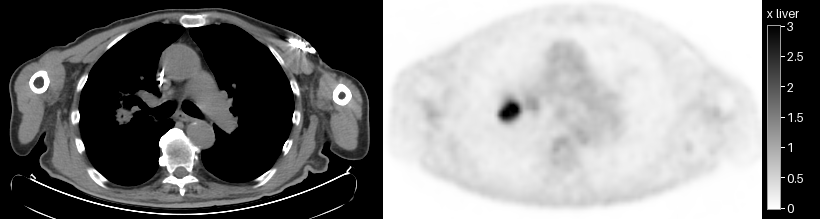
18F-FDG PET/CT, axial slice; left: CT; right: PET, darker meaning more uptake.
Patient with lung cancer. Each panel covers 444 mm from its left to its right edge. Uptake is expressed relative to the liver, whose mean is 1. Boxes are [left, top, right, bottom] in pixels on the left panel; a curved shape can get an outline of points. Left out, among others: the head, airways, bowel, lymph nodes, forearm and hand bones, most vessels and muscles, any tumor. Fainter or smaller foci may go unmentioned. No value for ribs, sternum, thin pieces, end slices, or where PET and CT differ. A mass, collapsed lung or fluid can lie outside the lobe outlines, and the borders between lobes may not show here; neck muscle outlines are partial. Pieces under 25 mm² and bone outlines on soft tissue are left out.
Thoracic level.
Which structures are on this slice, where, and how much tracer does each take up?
Left lower lobe, [202, 126, 285, 181], mean uptake 0.2 times the liver's. The right lower lobe is at [90, 119, 173, 185], mean uptake 0.3 times the liver's. The left upper lobe is at [190, 24, 294, 140], mean uptake 0.2 times the liver's. The right upper lobe is at [79, 23, 183, 154], mean uptake 0.2 times the liver's. The aorta is at [163, 45, 199, 77] and [187, 119, 214, 148], mean uptake 0.8 times the liver's. The pulmonary artery is at [189, 76, 232, 127], mean uptake 0.8 times the liver's. Left deep back muscles: [187, 184, 213, 196]. The right deep back muscles are at [151, 184, 176, 197]. Left humerus [333, 83, 350, 104]: mean uptake 0.2 times the liver's. Right humerus, [30, 70, 49, 92], mean uptake 0.3 times the liver's. Sternum at [180, 15, 205, 26]. Vertebrae (parts of two levels) [162, 135, 195, 172] and [163, 176, 197, 187] and [180, 188, 183, 194]: mean uptake 0.7 times the liver's. Right ribs: [107, 35, 124, 49] and [77, 76, 86, 91] and [72, 111, 78, 124] and [76, 140, 84, 153] and [89, 169, 107, 187]. The left ribs are at [270, 49, 283, 65] and [291, 82, 298, 96] and [292, 112, 299, 125] and [282, 141, 291, 154] and [255, 170, 274, 187].
Focal uptake in the right lung field, in or next to the right upper lobe, at [115, 99, 138, 121]: peak above 3 times the liver's mean, the top of the scale.